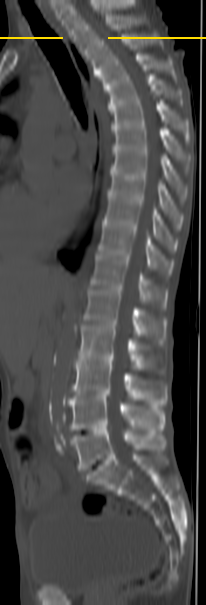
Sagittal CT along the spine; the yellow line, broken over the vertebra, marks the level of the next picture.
The slice is at T2.
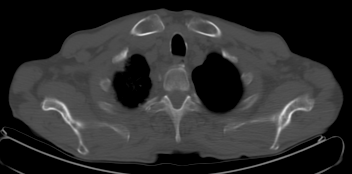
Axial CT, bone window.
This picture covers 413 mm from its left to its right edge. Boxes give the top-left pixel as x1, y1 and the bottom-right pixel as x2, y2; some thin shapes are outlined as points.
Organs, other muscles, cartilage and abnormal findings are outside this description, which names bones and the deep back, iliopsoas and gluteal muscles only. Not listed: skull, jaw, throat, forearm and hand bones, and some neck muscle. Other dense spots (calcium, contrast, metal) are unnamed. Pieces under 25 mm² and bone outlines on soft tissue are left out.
[{"structure": "T2 vertebra", "location": "x1=163 y1=67 x2=188 y2=90"}, {"structure": "part of T3", "location": "outline 164,96 167,96 175,109 181,107 187,96 200,109 187,111 181,116 179,141 175,138 172,116 165,110 152,114 148,111"}, {"structure": "left 1st rib", "location": "x1=223 y1=51 x2=236 y2=62"}, {"structure": "left 2nd rib", "location": "x1=242 y1=73 x2=251 y2=84"}, {"structure": "left 3rd rib", "location": "x1=243 y1=95 x2=256 y2=108 and x1=190 y1=88 x2=198 y2=102"}, {"structure": "right 1st rib", "location": "x1=113 y1=49 x2=127 y2=62"}, {"structure": "right 2nd rib", "location": "x1=100 y1=79 x2=109 y2=90"}, {"structure": "right 3rd rib", "location": "x1=99 y1=102 x2=112 y2=112 and x1=143 y1=97 x2=158 y2=108"}, {"structure": "left clavicle", "location": "x1=187 y1=20 x2=220 y2=37"}, {"structure": "right clavicle", "location": "x1=131 y1=15 x2=163 y2=35"}, {"structure": "left scapula", "location": "outline 306,94 313,100 312,107 308,111 297,110 292,114 289,123 279,134 275,149 271,148 275,137 275,126 272,123 248,122 233,127 249,119 273,114 289,101"}, {"structure": "right scapula", "location": "outline 46,97 62,101 72,116 79,120 105,122 127,131 128,139 104,128 96,132 84,132 82,140 87,153 79,152 79,140 72,128 57,111 45,111 42,108"}, {"structure": "left deep back muscles", "location": "x1=182 y1=113 x2=207 y2=137"}, {"structure": "right deep back muscles", "location": "x1=145 y1=113 x2=172 y2=137"}]